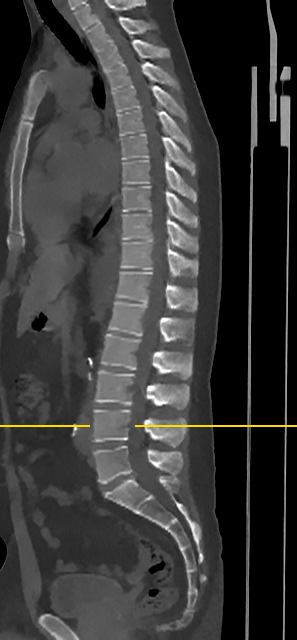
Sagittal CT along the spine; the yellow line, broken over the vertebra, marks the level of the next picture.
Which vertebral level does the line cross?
The line crosses the L4 vertebral body.
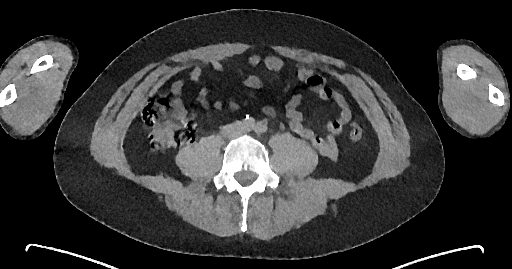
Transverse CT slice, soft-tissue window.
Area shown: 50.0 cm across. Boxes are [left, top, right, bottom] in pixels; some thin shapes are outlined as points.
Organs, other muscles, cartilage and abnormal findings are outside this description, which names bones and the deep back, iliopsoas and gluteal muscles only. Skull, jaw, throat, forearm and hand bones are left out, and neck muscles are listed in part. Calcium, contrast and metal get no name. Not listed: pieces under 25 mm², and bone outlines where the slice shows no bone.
[{"structure": "L4 vertebra", "location": "outline 241,137 263,144 269,168 277,177 275,185 265,185 263,191 255,191 249,197 244,231 241,231 242,200 239,193 215,182 224,162 226,147 230,141"}, {"structure": "left deep back muscles", "location": "[251, 185, 320, 237]"}, {"structure": "right deep back muscles", "location": "[169, 189, 240, 234]"}, {"structure": "left psoas", "location": "[271, 135, 314, 175]"}, {"structure": "right psoas", "location": "[178, 136, 222, 177]"}]